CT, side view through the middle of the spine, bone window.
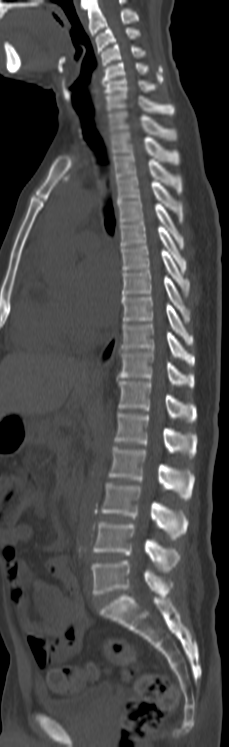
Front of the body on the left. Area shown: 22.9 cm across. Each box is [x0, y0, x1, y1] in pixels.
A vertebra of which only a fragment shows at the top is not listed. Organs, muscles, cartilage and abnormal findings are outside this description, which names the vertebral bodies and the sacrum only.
Vertebral levels from the top down:
- C2: [87, 0, 107, 35] (cut by the top edge)
- C3: [96, 32, 112, 47]
- C4: [102, 48, 119, 62]
- C5: [105, 66, 124, 77]
- C6: [105, 81, 127, 92]
- C7: [106, 96, 125, 108]
- T1: [110, 112, 127, 128]
- T2: [111, 133, 132, 152]
- T3: [114, 156, 134, 176]
- T4: [117, 179, 138, 197]
- T5: [119, 201, 141, 221]
- T6: [122, 225, 144, 245]
- T7: [122, 249, 149, 269]
- T8: [123, 273, 151, 293]
- T9: [123, 297, 152, 320]
- T10: [123, 327, 152, 347]
- T11: [122, 352, 152, 377]
- T12: [120, 381, 150, 407]
- L1: [117, 414, 148, 443]
- L2: [111, 450, 144, 479]
- L3: [102, 485, 138, 515]
- L4: [95, 522, 133, 552]
- L5: [94, 562, 129, 593]
- Sacrum and coccyx: [99, 594, 200, 737]